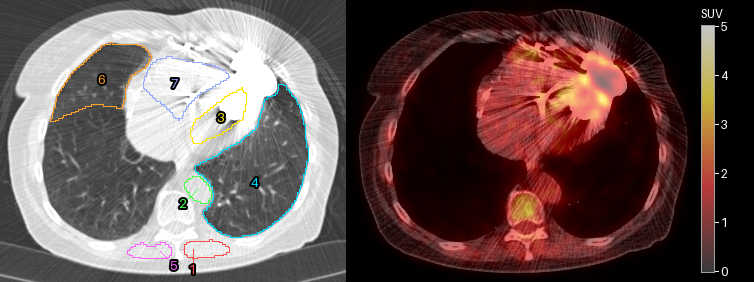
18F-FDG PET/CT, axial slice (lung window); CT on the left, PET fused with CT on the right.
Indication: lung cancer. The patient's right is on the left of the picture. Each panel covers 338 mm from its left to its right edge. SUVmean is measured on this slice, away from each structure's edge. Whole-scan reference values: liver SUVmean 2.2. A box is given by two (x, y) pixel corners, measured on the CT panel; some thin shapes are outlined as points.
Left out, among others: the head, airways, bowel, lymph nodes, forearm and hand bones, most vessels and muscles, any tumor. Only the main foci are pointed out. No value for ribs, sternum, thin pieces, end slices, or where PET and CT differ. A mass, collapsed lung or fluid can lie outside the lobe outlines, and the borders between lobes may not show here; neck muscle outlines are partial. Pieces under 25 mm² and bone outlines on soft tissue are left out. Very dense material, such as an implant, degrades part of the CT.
Thoracic level.
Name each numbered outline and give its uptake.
1: left deep back muscles, SUVmean about 1.4
2: aorta, SUVmean about 1.8, below the liver
3: left ventricle, SUVmean about 1.9, similar to the liver
4: left lower lobe, SUVmean about 0.4, well below the liver
5: right deep back muscles, SUVmean about 1.3
6: right middle lobe, SUVmean about 0.3, well below the liver
7: right ventricle, SUVmean about 1.7, below the liver
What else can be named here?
Right lower lobe: (43, 105)-(175, 240); SUVmean about 0.3, well below the liver
Myocardium: outline (229, 78) (239, 79) (239, 88) (224, 95) (194, 119) (189, 129) (193, 144) (200, 144) (193, 144) (187, 137) (183, 126) (184, 112) (201, 93) and outline (261, 98) (263, 100) (259, 114) (251, 129) (242, 137) (224, 141); SUVmean about 2.2, similar to the liver
Right atrium: (127, 85)-(179, 154); SUVmean about 1.6, below the liver
Vertebrae (parts of two levels): (158, 192)-(192, 226) and (155, 230)-(197, 246) and (176, 250)-(182, 258); SUVmean about 2.7
Right ribs: (52, 72)-(68, 95) and (38, 121)-(46, 140) and (35, 162)-(42, 181) and (44, 202)-(60, 225) and (90, 242)-(115, 249)
Left ribs: (301, 104)-(311, 121) and (309, 145)-(314, 161) and (293, 186)-(306, 211) and (235, 238)-(260, 245)